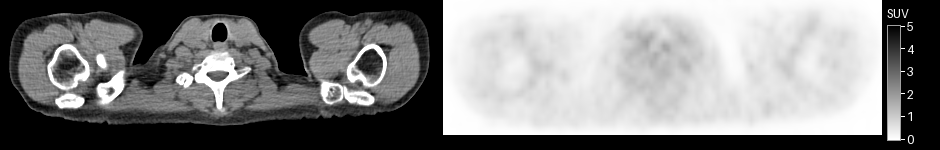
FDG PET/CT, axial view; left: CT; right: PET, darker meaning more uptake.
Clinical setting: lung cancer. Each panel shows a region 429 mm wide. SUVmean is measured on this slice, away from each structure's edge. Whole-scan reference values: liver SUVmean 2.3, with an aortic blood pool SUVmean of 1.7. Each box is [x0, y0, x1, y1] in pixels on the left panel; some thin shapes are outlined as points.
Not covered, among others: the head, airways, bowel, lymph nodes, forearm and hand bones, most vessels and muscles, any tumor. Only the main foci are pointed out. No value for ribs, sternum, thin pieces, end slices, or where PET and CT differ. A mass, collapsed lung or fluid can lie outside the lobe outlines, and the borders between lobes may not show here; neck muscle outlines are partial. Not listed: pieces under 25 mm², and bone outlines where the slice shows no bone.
The slice passes through the thoracic inlet.
Left thyroid lobe: [230, 33, 236, 40]. The right thyroid lobe is at [203, 29, 209, 41]. The left deep back muscles are at [225, 81, 252, 106], SUVmean about 0.9. The right deep back muscles are at [185, 84, 212, 106], SUVmean about 0.9. Left clavicle [320, 82, 343, 102]: SUVmean about 0.5. The right clavicle is at [96, 71, 124, 103], SUVmean about 0.6. Left humerus, [347, 44, 386, 88], SUVmean about 0.4. Right humerus [48, 44, 89, 91]: SUVmean about 0.4. Left scapula, [344, 85, 372, 105], SUVmean about 0.6. The right scapula is at [57, 91, 83, 107] and [97, 55, 107, 69], SUVmean about 0.6. Vertebrae (parts of two levels) at outline 208,57 220,61 232,58 234,70 250,69 225,84 221,110 217,108 214,90 207,83 196,80 193,71 194,66 and [185, 74, 192, 86]. Right rib at [177, 74, 184, 82].